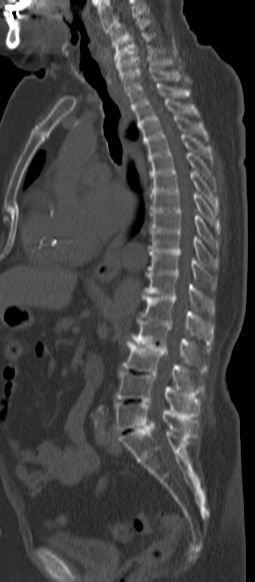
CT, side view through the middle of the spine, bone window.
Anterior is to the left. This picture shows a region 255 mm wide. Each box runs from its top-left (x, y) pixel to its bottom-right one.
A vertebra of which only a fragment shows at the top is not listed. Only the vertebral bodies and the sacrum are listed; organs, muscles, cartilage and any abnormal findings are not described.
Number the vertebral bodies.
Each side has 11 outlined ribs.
Numbering runs down from C1 and counts 12 vertebrae as thoracic, with or without ribs. That leaves four lumbar vertebrae above the sacrum. Other ways of numbering can give other names.
The vertebral bodies shown are:
- C2: (98, 0) to (117, 32) (only partly shown)
- C3: (111, 25) to (126, 41)
- C4: (115, 38) to (133, 50)
- C5: (115, 51) to (136, 62)
- C6: (118, 60) to (137, 74)
- C7: (123, 74) to (140, 86)
- T1: (130, 89) to (145, 104)
- T2: (136, 104) to (153, 121)
- T3: (141, 120) to (161, 138)
- T4: (149, 138) to (167, 155)
- T5: (151, 156) to (173, 173)
- T6: (153, 174) to (176, 191)
- T7: (153, 192) to (179, 209)
- T8: (153, 213) to (181, 230)
- T9: (153, 231) to (179, 251)
- T10: (151, 252) to (178, 272)
- T11: (149, 273) to (176, 296)
- T12: (146, 297) to (173, 323)
- L1: (138, 321) to (167, 350)
- L2: (126, 348) to (158, 371)
- L3: (118, 373) to (152, 399)
- L4: (117, 403) to (148, 430)
- Sacrum and coccyx: (118, 420) to (209, 560)